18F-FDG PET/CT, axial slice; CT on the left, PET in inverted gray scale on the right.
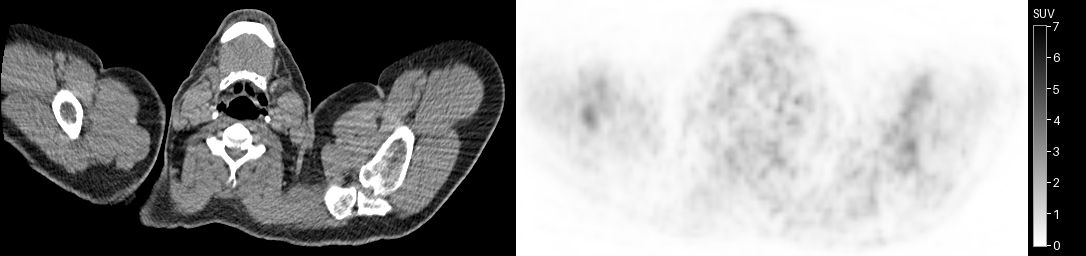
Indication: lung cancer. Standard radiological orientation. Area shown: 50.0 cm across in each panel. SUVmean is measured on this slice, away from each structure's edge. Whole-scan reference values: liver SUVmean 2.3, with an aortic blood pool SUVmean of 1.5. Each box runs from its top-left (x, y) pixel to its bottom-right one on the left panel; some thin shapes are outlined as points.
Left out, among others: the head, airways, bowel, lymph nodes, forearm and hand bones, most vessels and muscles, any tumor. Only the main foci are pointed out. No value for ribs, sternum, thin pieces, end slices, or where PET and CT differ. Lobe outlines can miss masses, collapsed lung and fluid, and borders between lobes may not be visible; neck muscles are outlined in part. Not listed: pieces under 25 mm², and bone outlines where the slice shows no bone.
Level of the middle cervical spine.
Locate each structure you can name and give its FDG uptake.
On this slice:
Left paraspinal muscles (part): (239, 163) to (260, 190); mean SUV 1.2
Right paraspinal muscles (part): (199, 161) to (222, 186); mean SUV 1.1
Left clavicle: (324, 186) to (356, 218); mean SUV 0.9
Left humerus: (360, 126) to (413, 198); mean SUV 1.4
Right humerus: (52, 90) to (82, 139); mean SUV 1.9
Left scapula: (356, 188) to (389, 214); mean SUV 0.5
Cervical vertebrae (parts of two levels): (224, 123) to (248, 138) and outline (224, 134) (231, 146) (224, 144) (223, 150) (234, 162) (248, 153) (249, 148) (243, 149) (241, 145) (249, 137) (252, 147) (263, 145) (260, 155) (240, 163) (234, 170) (234, 178) (231, 178) (229, 163) (219, 153) (214, 153) (208, 144) (211, 137) (222, 142)